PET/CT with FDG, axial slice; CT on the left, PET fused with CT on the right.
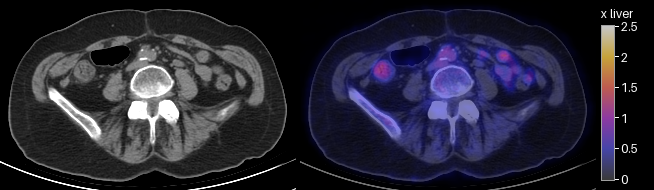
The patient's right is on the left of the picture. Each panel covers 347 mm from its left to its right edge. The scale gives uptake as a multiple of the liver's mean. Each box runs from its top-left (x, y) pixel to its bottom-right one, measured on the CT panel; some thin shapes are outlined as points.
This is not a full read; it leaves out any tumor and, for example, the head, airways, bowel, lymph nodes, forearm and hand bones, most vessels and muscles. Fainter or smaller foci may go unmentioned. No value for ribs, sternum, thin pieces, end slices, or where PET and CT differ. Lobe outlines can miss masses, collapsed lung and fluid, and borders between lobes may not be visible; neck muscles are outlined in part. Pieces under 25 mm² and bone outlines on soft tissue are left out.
Level of the iliac crests.
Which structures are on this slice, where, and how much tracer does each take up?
| Structure | Location | Uptake |
|---|---|---|
| left common iliac artery | (148, 52) to (155, 60) | - |
| right common iliac artery | (138, 49) to (148, 59) | - |
| right common iliac vein | (129, 63) to (136, 69) | - |
| left deep back muscles | (159, 117) to (211, 158) | mean uptake 0.3 times the liver's |
| right deep back muscles | (102, 119) to (148, 160) | mean uptake 0.3 times the liver's |
| left psoas | (176, 69) to (195, 98) | mean uptake 0.2 times the liver's |
| right psoas | (104, 74) to (123, 100) | mean uptake 0.2 times the liver's |
| left ilium | (221, 107) to (229, 115) | - |
| right ilium | outline (51, 90) (92, 119) (100, 131) (99, 135) (95, 138) (90, 136) (50, 98) | mean uptake 0.6 times the liver's |
| vertebrae (parts of two levels) | (130, 65) to (172, 97) and (160, 100) to (178, 118) and (128, 101) to (142, 117) and (132, 106) to (145, 118) and (161, 107) to (172, 122) and (149, 117) to (155, 142) | mean uptake 0.6 times the liver's |